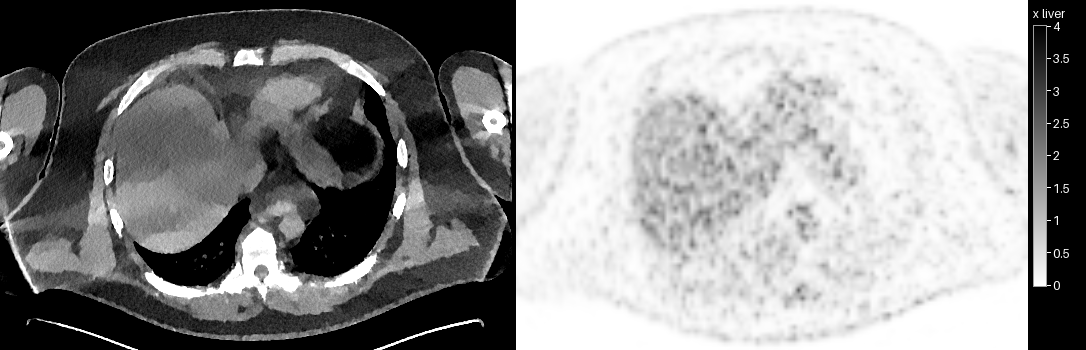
PET/CT with FDG, axial view; CT on the left, PET in inverted gray scale on the right.
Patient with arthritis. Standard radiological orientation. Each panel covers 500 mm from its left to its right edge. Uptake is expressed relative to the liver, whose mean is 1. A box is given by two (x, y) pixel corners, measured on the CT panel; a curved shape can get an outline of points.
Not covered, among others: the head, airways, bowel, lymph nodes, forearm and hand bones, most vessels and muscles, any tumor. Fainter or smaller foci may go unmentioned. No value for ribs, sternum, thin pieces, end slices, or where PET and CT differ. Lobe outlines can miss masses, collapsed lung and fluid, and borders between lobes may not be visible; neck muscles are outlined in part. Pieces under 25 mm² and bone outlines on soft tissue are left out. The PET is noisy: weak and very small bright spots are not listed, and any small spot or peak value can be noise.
Level of the lung bases and upper abdomen.
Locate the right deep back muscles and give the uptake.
At (203, 290)-(257, 312); mean uptake 0.4 times the liver's.
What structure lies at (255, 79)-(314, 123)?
Right ventricle, mean uptake 0.8 times the liver's.
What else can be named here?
Vertebrae (parts of two levels): (227, 229)-(297, 294) and (259, 287)-(266, 296); mean uptake 0.7 times the liver's
Liver: (116, 86)-(260, 253) and (282, 121)-(337, 179); mean uptake on this slice 1.1 times the whole liver's mean
Left humerus: (484, 109)-(506, 133); mean uptake 0.3 times the liver's
Left ribs: outline (351, 59) (364, 68) (380, 85) (380, 88) (384, 90) (384, 95) (375, 91) (367, 81) (340, 66) (350, 64) and (397, 139)-(407, 166) and (394, 193)-(405, 218) and outline (375, 255) (373, 265) (367, 272) (356, 280) (335, 286) (299, 285) (279, 267) (281, 261) (286, 272) (304, 282) (321, 283) (336, 278) (337, 281)
Sternum: (233, 50)-(263, 65)
Right lower lobe: outline (242, 200) (249, 201) (249, 217) (235, 238) (231, 265) (211, 282) (186, 286) (167, 282) (155, 274) (136, 251) (135, 243) (153, 254) (185, 252) (208, 237); mean uptake 0.5 times the liver's
Aorta: (279, 215)-(304, 237); mean uptake 1.0 times the liver's
Left lower lobe: (293, 128)-(397, 276); mean uptake 0.3 times the liver's
Left deep back muscles: (268, 287)-(323, 309); mean uptake 0.7 times the liver's
Left upper lobe: (365, 85)-(389, 128)
Inferior vena cava: (242, 160)-(266, 191); mean uptake 1.2 times the liver's
Right humerus: (0, 132)-(13, 157)
Right ribs: outline (144, 72) (146, 72) (146, 77) (150, 79) (150, 83) (143, 86) (125, 108) (118, 112) (124, 96) and (104, 159)-(113, 183) and (111, 210)-(122, 232) and outline (239, 263) (241, 273) (223, 291) (198, 296) (167, 294) (146, 278) (146, 272) (153, 273) (169, 284) (199, 290) (223, 281)